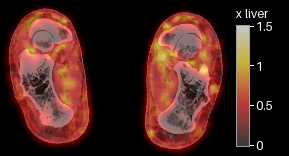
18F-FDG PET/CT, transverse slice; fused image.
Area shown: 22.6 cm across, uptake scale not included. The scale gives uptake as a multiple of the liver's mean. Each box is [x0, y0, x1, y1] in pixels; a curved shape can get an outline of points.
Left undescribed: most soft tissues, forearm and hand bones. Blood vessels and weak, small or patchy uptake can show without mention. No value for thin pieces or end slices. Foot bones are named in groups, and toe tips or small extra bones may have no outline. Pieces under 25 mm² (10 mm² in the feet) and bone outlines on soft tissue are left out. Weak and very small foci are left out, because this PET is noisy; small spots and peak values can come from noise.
The slice passes through the ankles or feet.
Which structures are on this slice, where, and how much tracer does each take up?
[{"structure": "left tarsal bones", "location": "[159, 23, 210, 133]", "uptake": "about 0.1 x liver"}, {"structure": "right tarsal bones", "location": "[17, 19, 72, 127]", "uptake": "about 0.2 x liver"}]